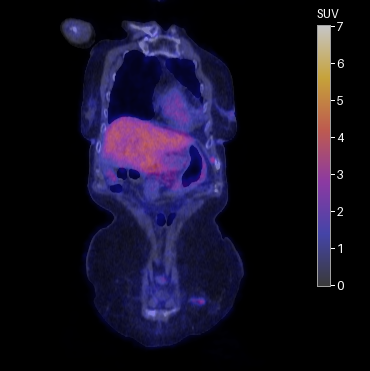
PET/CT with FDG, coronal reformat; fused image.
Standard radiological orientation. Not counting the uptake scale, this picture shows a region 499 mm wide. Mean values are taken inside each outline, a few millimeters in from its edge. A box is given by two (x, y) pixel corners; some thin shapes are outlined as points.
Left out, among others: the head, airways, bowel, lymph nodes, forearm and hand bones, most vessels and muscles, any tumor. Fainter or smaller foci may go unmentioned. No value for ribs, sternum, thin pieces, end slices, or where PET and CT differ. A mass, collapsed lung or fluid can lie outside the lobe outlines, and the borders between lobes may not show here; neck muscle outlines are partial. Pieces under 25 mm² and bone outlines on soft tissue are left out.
The plane lies in the front part of the trunk.
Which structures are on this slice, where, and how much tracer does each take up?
[{"structure": "urinary bladder", "location": "(156, 292)-(167, 300)"}, {"structure": "gallbladder", "location": "(104, 165)-(114, 175)"}, {"structure": "liver", "location": "(101, 118)-(193, 170)", "uptake": "SUVmean 3.2"}, {"structure": "right middle lobe", "location": "(108, 84)-(153, 120)", "uptake": "SUVmean 0.4"}, {"structure": "left upper lobe", "location": "(167, 60)-(198, 96)", "uptake": "SUVmean 0.6"}, {"structure": "right upper lobe", "location": "(115, 51)-(159, 85)", "uptake": "SUVmean 0.5"}, {"structure": "pancreas", "location": "(159, 156)-(182, 170)", "uptake": "SUVmean 2.0"}, {"structure": "stomach", "location": "(171, 144)-(205, 196)", "uptake": "SUVmean 1.3"}, {"structure": "right ventricle", "location": "(160, 88)-(195, 129)", "uptake": "SUVmean 1.9"}, {"structure": "left pubic bone near the pubic tubercle", "location": "(163, 311)-(170, 315)"}, {"structure": "right pubic bone near the pubic tubercle", "location": "(145, 309)-(154, 315)"}, {"structure": "right clavicle", "location": "(144, 28)-(156, 38)"}, {"structure": "sternum", "location": "(146, 35)-(178, 57)"}, {"structure": "right ribs", "location": "(113, 74)-(114, 80) and (106, 93)-(109, 99) and (104, 111)-(106, 117) and (101, 125)-(104, 131) and (96, 142)-(100, 152)"}, {"structure": "left ribs", "location": "(203, 104)-(206, 110) and (207, 137)-(211, 147) and (215, 158)-(218, 168)"}]